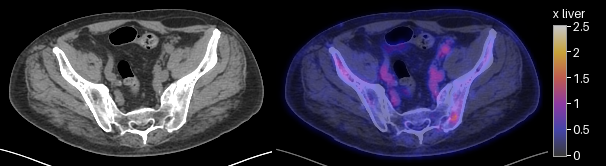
FDG PET/CT, transverse slice; left: CT; right: fused PET/CT.
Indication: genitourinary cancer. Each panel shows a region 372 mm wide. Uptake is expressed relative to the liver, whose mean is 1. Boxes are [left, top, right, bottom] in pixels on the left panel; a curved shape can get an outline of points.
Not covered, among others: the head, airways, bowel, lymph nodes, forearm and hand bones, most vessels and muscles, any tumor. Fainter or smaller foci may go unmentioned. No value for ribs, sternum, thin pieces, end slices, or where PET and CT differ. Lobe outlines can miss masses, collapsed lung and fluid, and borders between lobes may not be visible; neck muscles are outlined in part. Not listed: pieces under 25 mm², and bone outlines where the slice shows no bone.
Pelvic level.
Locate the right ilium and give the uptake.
Outline 56,46 62,50 70,67 80,77 91,83 100,84 104,89 111,116 111,130 104,130 98,124 84,96 63,76 53,51; mean uptake 0.6 times the liver's.
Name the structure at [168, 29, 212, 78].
Left iliopsoas, mean uptake 0.3 times the liver's.
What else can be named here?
Sacrum: outline 169,86 174,86 171,97 172,110 164,119 163,127 149,130 144,142 140,134 132,131 126,130 121,134 120,127 112,122 105,91 108,92 118,110 126,114 144,107 157,111 161,105 160,97; mean uptake 0.4 times the liver's
Left iliac vein: [156, 70, 168, 81]; mean uptake 0.9 times the liver's
Left ilium: outline 215,29 219,30 220,36 216,41 214,65 195,81 185,123 169,131 166,127 172,118 172,97 175,84 198,67 206,54; mean uptake 0.7 times the liver's
Left gluteus medius: outline 235,45 242,58 238,88 197,110 192,110 191,103 194,96 207,83 219,77 227,69; mean uptake 0.2 times the liver's
Left deep back muscles: [149, 130, 165, 142]; mean uptake 0.4 times the liver's
Right gluteus maximus: outline 33,103 52,105 83,119 92,127 100,129 104,139 93,141 55,124 37,112; mean uptake 0.2 times the liver's
Right deep back muscles: [120, 134, 141, 146]; mean uptake 0.4 times the liver's
Left gluteus minimus: outline 222,36 228,40 229,45 225,66 214,78 201,83 202,75 215,65 217,41; mean uptake 0.2 times the liver's
Left iliac artery: [167, 46, 172, 53]
Right gluteus minimus: outline 45,50 51,51 59,73 74,86 79,96 60,87 51,77 43,59; mean uptake 0.3 times the liver's
Right iliac artery: [104, 58, 112, 74]
Left gluteus maximus: [186, 102, 233, 134]; mean uptake 0.2 times the liver's
Right iliopsoas: [58, 41, 100, 81]; mean uptake 0.3 times the liver's
Right gluteus medius: outline 31,58 39,61 47,79 57,89 85,105 88,113 82,114 63,104 36,99 33,95 28,65; mean uptake 0.3 times the liver's
Right iliac vein: [107, 71, 115, 81]